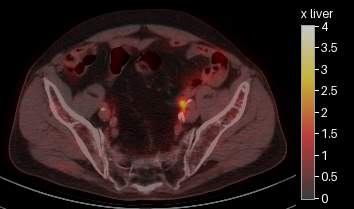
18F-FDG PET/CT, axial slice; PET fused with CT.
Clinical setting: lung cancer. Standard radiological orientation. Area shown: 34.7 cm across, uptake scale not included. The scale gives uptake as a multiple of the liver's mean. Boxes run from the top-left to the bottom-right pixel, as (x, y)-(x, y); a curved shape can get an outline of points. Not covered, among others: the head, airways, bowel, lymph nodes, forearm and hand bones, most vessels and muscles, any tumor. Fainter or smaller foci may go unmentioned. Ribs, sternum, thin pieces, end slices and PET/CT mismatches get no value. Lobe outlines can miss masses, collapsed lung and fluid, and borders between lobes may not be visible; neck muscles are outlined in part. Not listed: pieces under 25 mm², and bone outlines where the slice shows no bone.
The slice passes through the pelvis.
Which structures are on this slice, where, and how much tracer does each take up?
On this slice:
Left iliac artery: (186, 99)-(193, 107)
Right iliac artery: (100, 103)-(106, 110)
Left iliac vein: (185, 108)-(197, 121)
Right iliac vein: (99, 110)-(109, 120)
Left gluteus maximus: outline (250, 150) (257, 152) (252, 161) (193, 187) (185, 187) (185, 183) (192, 178); mean uptake 0.4 times the liver's
Right gluteus maximus: outline (32, 146) (53, 151) (97, 174) (110, 184) (110, 188) (43, 163) (31, 153); mean uptake 0.4 times the liver's
Left gluteus medius: outline (262, 93) (271, 110) (271, 128) (266, 139) (215, 158) (217, 148) (228, 137) (256, 118); mean uptake 0.4 times the liver's
Right gluteus medius: outline (29, 90) (34, 95) (37, 111) (43, 121) (75, 146) (79, 150) (78, 155) (38, 144) (27, 137) (22, 127) (21, 111) (24, 95); mean uptake 0.3 times the liver's
Left gluteus minimus: outline (254, 86) (262, 92) (252, 118) (223, 137) (225, 130) (245, 111) (250, 90); mean uptake 0.4 times the liver's
Right gluteus minimus: outline (37, 83) (43, 91) (50, 112) (68, 129) (71, 137) (57, 130) (41, 114) (34, 94)
Left iliopsoas: (194, 73)-(245, 118); mean uptake 0.4 times the liver's
Right iliopsoas: (49, 74)-(101, 117); mean uptake 0.3 times the liver's
Left ilium: outline (245, 81) (248, 81) (249, 88) (243, 112) (221, 133) (197, 169) (188, 175) (185, 156) (195, 139) (196, 130) (221, 112); mean uptake 0.5 times the liver's
Right ilium: outline (44, 78) (54, 85) (65, 104) (97, 131) (104, 158) (104, 172) (96, 170) (71, 130) (55, 117) (50, 108); mean uptake 0.4 times the liver's
Sacrum: outline (100, 132) (108, 146) (105, 152) (110, 154) (117, 165) (127, 170) (149, 171) (158, 175) (155, 180) (162, 184) (144, 192) (131, 185) (137, 181) (136, 178) (127, 174) (125, 179) (128, 184) (117, 189) (106, 172) and (164, 159)-(186, 188) and (183, 131)-(193, 148); mean uptake 0.2 times the liver's
There is increased uptake outside the named organs at (180, 100)-(186, 110) (peak uptake 3.2 times the liver's mean).